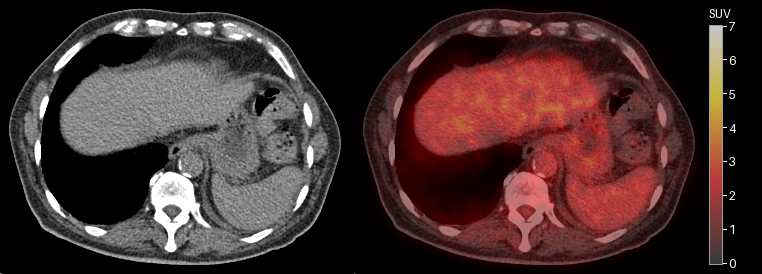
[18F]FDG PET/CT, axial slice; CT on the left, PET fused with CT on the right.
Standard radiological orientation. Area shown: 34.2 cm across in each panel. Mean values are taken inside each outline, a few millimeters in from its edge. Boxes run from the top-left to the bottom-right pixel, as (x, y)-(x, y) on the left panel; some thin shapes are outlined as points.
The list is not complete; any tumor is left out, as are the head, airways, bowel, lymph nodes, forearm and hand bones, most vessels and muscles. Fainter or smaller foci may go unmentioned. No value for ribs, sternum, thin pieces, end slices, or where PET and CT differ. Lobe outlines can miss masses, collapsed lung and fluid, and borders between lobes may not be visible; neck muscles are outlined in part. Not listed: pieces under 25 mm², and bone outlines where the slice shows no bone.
Lower chest and upper abdomen.
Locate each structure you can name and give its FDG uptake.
Liver, (59, 61)-(252, 154), SUVmean about 2.5. Right lower lobe, (40, 106)-(167, 223), SUVmean about 0.6. Right middle lobe outline (103, 35) (141, 39) (141, 45) (146, 46) (132, 60) (120, 58) (116, 63) (97, 63) (90, 71) (85, 71) (55, 105) (48, 105) (54, 87) (71, 59): SUVmean about 0.5. The spleen is at (211, 167)-(303, 229), SUVmean about 2.3. Stomach (205, 101)-(258, 177): SUVmean about 2.1. Aorta (179, 152)-(203, 175): SUVmean about 2.2. Inferior vena cava at (140, 127)-(156, 140). Left deep back muscles, (176, 227)-(230, 251), SUVmean about 1.0. Right deep back muscles (113, 221)-(166, 246): SUVmean about 1.2. Sternum at (178, 29)-(185, 34). The vertebrae (parts of two levels) are at (152, 175)-(193, 220) and (157, 220)-(184, 251). Right ribs: (54, 42)-(81, 69) and (40, 95)-(47, 115) and (34, 139)-(39, 163) and (45, 190)-(64, 215) and (85, 226)-(104, 234). Left ribs: (270, 47)-(293, 77) and (304, 103)-(310, 125) and (308, 146)-(312, 165) and (294, 186)-(307, 209) and (191, 204)-(209, 226) and (244, 229)-(272, 242).